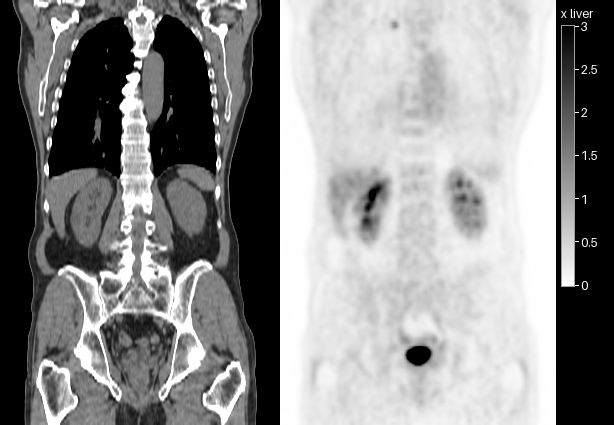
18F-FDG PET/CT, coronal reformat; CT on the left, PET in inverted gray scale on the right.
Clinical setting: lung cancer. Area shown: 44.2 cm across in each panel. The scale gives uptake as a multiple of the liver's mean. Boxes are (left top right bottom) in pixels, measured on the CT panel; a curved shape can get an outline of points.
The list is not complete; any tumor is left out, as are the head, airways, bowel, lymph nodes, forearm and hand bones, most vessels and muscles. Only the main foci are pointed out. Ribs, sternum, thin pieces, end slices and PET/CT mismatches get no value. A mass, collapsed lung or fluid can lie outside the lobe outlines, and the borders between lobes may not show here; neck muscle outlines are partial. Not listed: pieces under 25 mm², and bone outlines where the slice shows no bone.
The plane lies in the back part of the trunk.
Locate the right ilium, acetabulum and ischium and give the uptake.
Outline 64,266 72,266 73,269 84,272 88,278 95,278 97,296 102,306 102,318 104,319 98,330 105,353 109,377 119,387 119,399 115,399 107,383 97,380 87,368 81,365 81,359 74,352 79,343 84,324 84,309 71,281 64,277 63,274 58,274; mean uptake 0.5 times the liver's.
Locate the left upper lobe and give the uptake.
At (154 16 207 86); mean uptake 0.3 times the liver's.
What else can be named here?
Left gluteus medius: (197 272 241 358); mean uptake 0.2 times the liver's
Right deep back muscles: (115 0 133 11); mean uptake 0.4 times the liver's
Liver: (47 169 96 236); here 1.1 times the whole liver's mean
Left femur: (203 362 244 424) and (198 356 203 365); mean uptake 0.2 times the liver's
Left deep back muscles: (144 0 162 11); mean uptake 0.4 times the liver's
Left kidney: (167 178 206 233); mean uptake 1.4 times the liver's
Right femur: (37 359 77 424); mean uptake 0.3 times the liver's
Left lower lobe: (151 69 216 174); mean uptake 0.3 times the liver's
Spleen: (179 166 213 190); mean uptake 0.5 times the liver's
Right upper lobe: (59 19 132 105); mean uptake 0.3 times the liver's
Right gluteus medius: (37 275 75 361); mean uptake 0.3 times the liver's
Left ilium, acetabulum and ischium: outline 194,262 209,262 209,265 212,266 209,271 203,271 196,281 190,303 191,327 204,350 204,355 200,359 197,368 189,371 176,383 172,383 164,399 159,399 158,394 161,384 166,384 171,374 174,347 177,340 176,325 169,321 175,284 179,275 183,275 186,269 194,265; mean uptake 0.4 times the liver's
Left gluteus minimus: (195 319 207 340)
Sacrum: (98 272 173 318); mean uptake 0.6 times the liver's
Right clavicle: (63 0 84 8)
Left psoas: (155 191 172 246); mean uptake 0.3 times the liver's
Aorta: (143 53 163 121); mean uptake 0.9 times the liver's
Right lower lobe: (49 72 127 177); mean uptake 0.4 times the liver's
Left scapula: outline 203,9 208,9 210,25 215,25 216,28 221,22 225,22 226,25 223,41 225,77 231,91 228,121 225,118 228,87 225,77 223,50 218,34 214,33 211,27 206,27 203,24 and (220 0 245 8); mean uptake 0.4 times the liver's
Right kidney: (70 178 111 246); mean uptake 1.6 times the liver's
Right scapula: outline 73,9 77,9 78,21 73,21 69,27 62,30 59,36 56,37 54,52 48,69 43,115 39,115 39,87 41,81 44,80 55,40 51,19 67,22 71,18 and (35 0 51 8) and (57 0 61 2); mean uptake 0.5 times the liver's
Vertebrae (parts of 15 levels): (137 0 142 5) and (129 6 153 15) and (130 16 153 36) and (135 37 152 52) and (135 50 145 55) and (132 94 140 105) and (126 106 144 121) and (122 122 148 136) and (121 141 149 158) and (120 159 151 177) and (122 178 151 199) and (124 200 151 215) and (120 219 131 233) and (146 222 155 233) and (111 237 131 252) and (144 241 165 252) and (108 253 131 274) and (142 253 168 274); mean uptake 0.6 times the liver's
Urinary bladder: (128 350 147 361); peak over 3 x liver, where the scale ends
Left ribs: (154 19 159 24) and (191 28 202 40) and (204 50 209 61) and (208 69 213 77) and (210 84 215 93) and (211 100 216 108) and (214 116 218 124) and (215 134 219 143) and (216 156 220 168) and (216 187 219 199) and (218 222 220 227)
Right ribs: (126 19 131 30) and (72 41 77 49) and (64 59 69 68) and (61 75 65 83) and (55 87 60 96) and (52 103 57 111) and (51 119 55 127) and (47 137 50 149) and (44 162 48 174) and (44 200 47 211)
Right gluteus minimus: outline 78,312 80,312 82,324 78,331 77,343 67,355 58,355 57,358 50,358 50,356 57,356 58,353 61,353 73,340 77,330 76,319
Left clavicle: (197 0 219 8); mean uptake 0.4 times the liver's
Right psoas: (100 191 119 249); mean uptake 0.3 times the liver's
Increased uptake in or close to the left kidney lies at (178 181 180 186) and (179 197 184 199); brightest of these: peak uptake 2.3 times the liver's mean. Increased uptake in or close to the right kidney lies at (83 216 90 224) and (85 184 102 211); highest among them: peak over 3 x liver, where the scale ends.